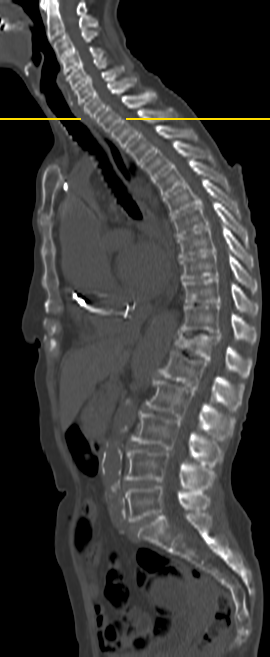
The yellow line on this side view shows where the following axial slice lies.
The line crosses the T1 vertebral body.
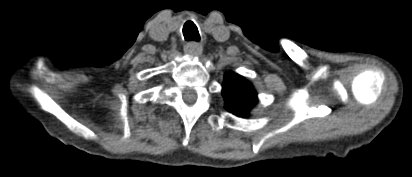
Transverse CT slice, soft-tissue window.
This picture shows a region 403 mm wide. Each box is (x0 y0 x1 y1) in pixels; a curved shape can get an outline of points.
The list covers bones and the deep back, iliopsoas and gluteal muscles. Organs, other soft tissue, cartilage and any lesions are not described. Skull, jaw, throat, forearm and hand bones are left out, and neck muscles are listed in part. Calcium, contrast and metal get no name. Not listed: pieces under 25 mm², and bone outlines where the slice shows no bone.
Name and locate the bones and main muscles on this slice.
[{"structure": "part of C7", "location": "(175 56 188 60)"}, {"structure": "T1 vertebra", "location": "(172 59 208 86)"}, {"structure": "part of T2", "location": "outline 197,87 205,88 210,101 207,109 191,125 187,143 183,143 186,135 183,117 176,107 154,103 154,99 161,91 179,88 180,98 191,107 198,98"}, {"structure": "part of T3", "location": "(209 114 220 129)"}, {"structure": "left 1st rib", "location": "(236 68 254 76)"}, {"structure": "left 2nd rib", "location": "(258 94 273 106) and (209 82 220 90)"}, {"structure": "left 3rd rib", "location": "(220 114 265 130)"}, {"structure": "right 1st rib", "location": "(138 66 166 80)"}, {"structure": "right 2nd rib", "location": "(135 86 163 103)"}, {"structure": "left clavicle", "location": "(281 39 307 66)"}, {"structure": "left humerus", "location": "(351 67 383 104)"}, {"structure": "left scapula", "location": "outline 305,88 311,104 325,105 330,112 279,132 283,136 281,142 276,142 273,135 266,138 255,150 254,146 261,138 291,119 294,111 287,102 296,90 and (311 65 347 102)"}, {"structure": "right scapula", "location": "outline 32,86 94,136 86,136 42,108 30,91"}, {"structure": "left deep back muscles", "location": "(192 119 217 147)"}, {"structure": "right deep back muscles", "location": "(152 107 182 141)"}]